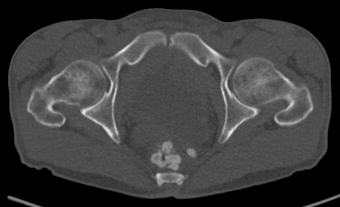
Transverse CT slice, bone window.
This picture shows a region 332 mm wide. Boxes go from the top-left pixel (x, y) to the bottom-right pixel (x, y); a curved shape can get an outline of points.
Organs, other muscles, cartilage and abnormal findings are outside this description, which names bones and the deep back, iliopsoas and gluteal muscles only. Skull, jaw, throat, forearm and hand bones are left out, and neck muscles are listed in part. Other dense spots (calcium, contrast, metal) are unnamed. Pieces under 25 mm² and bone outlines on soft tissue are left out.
The slice passes through the pelvis.
Left acetabulum, ischium and pubis at outline (177, 31) (195, 33) (214, 50) (233, 59) (235, 66) (230, 71) (230, 89) (259, 110) (253, 118) (240, 124) (224, 143) (219, 143) (225, 123) (219, 70) (213, 63) (202, 66) (182, 50) (171, 46) (171, 35). Right acetabulum, ischium and pubis: outline (150, 30) (161, 31) (166, 41) (151, 47) (141, 60) (125, 64) (118, 71) (113, 99) (113, 120) (118, 133) (116, 143) (100, 126) (85, 118) (81, 110) (110, 89) (110, 81) (101, 66) (102, 59) (109, 58) (137, 35). The coccyx or lowest sacrum is at (154, 173) to (184, 186). Left femur at (233, 57) to (313, 126). Right femur: (26, 59) to (104, 127). The left gluteus maximus is at (196, 126) to (317, 184). The right gluteus maximus is at (24, 128) to (146, 185). The left iliopsoas muscle is at (241, 31) to (275, 54). Right iliopsoas muscle: (64, 32) to (95, 53).